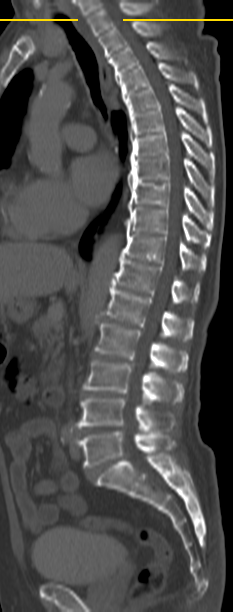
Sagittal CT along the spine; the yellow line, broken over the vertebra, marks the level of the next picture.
Level: T1.
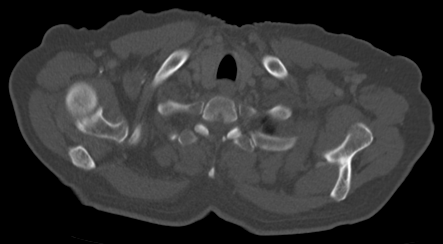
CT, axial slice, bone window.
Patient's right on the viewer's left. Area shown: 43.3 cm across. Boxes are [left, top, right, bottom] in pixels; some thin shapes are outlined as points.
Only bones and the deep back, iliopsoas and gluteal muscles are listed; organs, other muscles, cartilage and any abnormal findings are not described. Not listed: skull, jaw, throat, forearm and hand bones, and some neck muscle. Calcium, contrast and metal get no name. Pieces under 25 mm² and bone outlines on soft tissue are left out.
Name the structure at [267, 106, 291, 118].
Left 1st rib.
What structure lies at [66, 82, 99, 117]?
Right humerus.
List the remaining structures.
T1 vertebra: [202, 96, 237, 122] and [195, 129, 208, 135]
Right 2nd rib: [169, 132, 178, 139]
Right scapula: [72, 104, 127, 143] and [69, 145, 94, 170]
Left 2nd rib: [249, 131, 295, 149]
Left scapula: [323, 123, 372, 200]
Right 1st rib: [158, 101, 191, 114]
Left clavicle: [261, 54, 287, 78]
Part of T2: [227, 127, 254, 151] and [178, 130, 197, 145] and [195, 124, 208, 131] and [209, 167, 214, 177]
Right deep back muscles: [179, 141, 209, 171]
Right clavicle: [153, 48, 191, 86] and [129, 126, 141, 142]
Left deep back muscles: [221, 147, 252, 179]